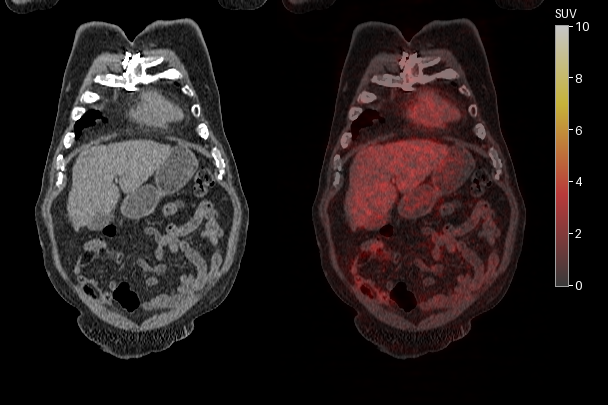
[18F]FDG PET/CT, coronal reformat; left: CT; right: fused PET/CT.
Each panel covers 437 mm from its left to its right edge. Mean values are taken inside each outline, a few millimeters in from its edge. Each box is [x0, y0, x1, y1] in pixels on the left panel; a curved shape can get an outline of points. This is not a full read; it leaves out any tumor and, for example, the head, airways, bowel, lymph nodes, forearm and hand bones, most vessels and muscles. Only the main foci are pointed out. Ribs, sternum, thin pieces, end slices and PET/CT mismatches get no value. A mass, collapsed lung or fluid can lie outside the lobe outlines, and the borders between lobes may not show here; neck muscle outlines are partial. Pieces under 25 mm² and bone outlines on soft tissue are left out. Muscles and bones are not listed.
The plane lies in the front part of the trunk.
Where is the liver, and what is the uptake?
At [67, 141, 170, 230]; SUVmean 2.1.
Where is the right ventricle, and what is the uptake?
At [135, 92, 180, 126]; SUVmean 1.9, similar to the liver.
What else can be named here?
Stomach: [120, 146, 197, 218]; SUVmean 1.4, below the liver
Gallbladder: [86, 212, 113, 230]; SUVmean 1.8, similar to the liver
Right middle lobe: [74, 111, 99, 136]